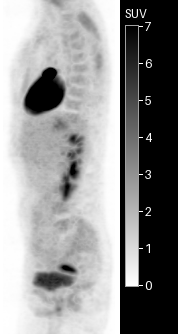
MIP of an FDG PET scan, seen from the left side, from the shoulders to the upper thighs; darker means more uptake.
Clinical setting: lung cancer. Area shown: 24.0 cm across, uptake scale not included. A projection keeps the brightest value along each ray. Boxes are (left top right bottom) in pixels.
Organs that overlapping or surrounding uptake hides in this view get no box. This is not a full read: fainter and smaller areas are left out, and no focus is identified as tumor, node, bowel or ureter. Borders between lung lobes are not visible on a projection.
[{"structure": "heart", "location": "(21 63 71 117)", "uptake": "peak over SUV 7, where the scale ends"}, {"structure": "urinary bladder", "location": "(31 269 72 297)", "uptake": "peak SUV 6.2 in this picture"}, {"structure": "kidney region", "location": "(54 132 86 207)", "uptake": "peak over SUV 7, where the scale ends"}]
A focus of increased uptake lies at the level of the chest, at (40 67 59 80); peak over SUV 7, where the scale ends. A focus of increased uptake lies at the level of the lower neck, at (48 0 62 7); peak SUV 3.4 in this picture. Focal uptake at the level of the chest, at (77 12 96 33): peak SUV 3.3 in this picture. Focal uptake at the level of the chest, at (94 53 101 69): peak SUV 3.0 in this picture.
Further areas of uptake project over the abdomen or pelvis at (58 263 76 273); peak over SUV 7, where the scale ends.